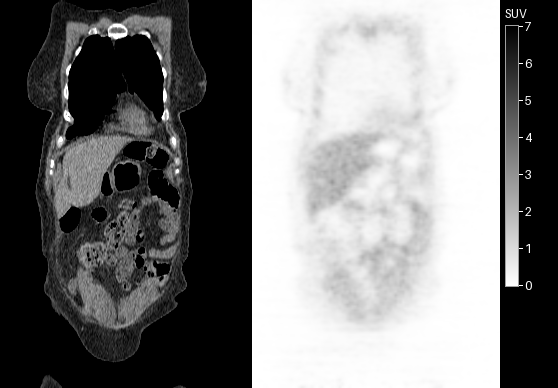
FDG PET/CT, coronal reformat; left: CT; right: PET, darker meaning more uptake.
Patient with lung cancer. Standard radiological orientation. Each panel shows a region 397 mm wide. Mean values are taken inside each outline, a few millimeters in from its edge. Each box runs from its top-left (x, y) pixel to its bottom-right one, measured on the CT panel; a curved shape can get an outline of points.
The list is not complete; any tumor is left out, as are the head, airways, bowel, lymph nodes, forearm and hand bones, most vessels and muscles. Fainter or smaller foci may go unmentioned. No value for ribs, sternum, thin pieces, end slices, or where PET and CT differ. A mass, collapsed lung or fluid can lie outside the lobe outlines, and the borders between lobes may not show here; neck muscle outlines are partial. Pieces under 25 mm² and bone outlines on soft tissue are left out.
The plane lies in the front part of the trunk.
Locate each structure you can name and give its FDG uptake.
Liver (54, 135) to (131, 216): SUVmean 1.9. Right middle lobe, (66, 97) to (114, 138), SUVmean 0.2, well below the liver. Left upper lobe, (115, 36) to (162, 117), SUVmean 0.3, well below the liver. The right upper lobe is at (68, 36) to (123, 102), SUVmean 0.3, well below the liver. Stomach (99, 159) to (141, 194): SUVmean 0.7, well below the liver. Right ventricle, (118, 103) to (152, 134), SUVmean 1.0, below the liver. Sternum at (108, 22) to (126, 38). Right ribs at (88, 30) to (93, 33) and (75, 47) to (79, 55) and (66, 64) to (70, 74) and (64, 84) to (67, 96) and (63, 111) to (68, 119). Left ribs: (142, 32) to (149, 36) and (157, 52) to (160, 59) and (162, 67) to (166, 76) and (163, 90) to (166, 100) and (162, 111) to (168, 119).